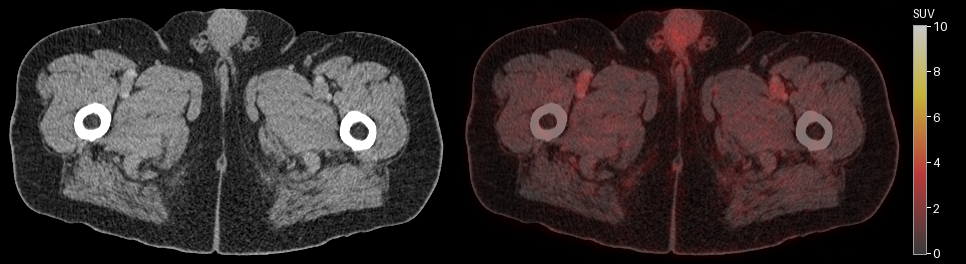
18F-FDG PET/CT, transverse slice; CT on the left, PET fused with CT on the right.
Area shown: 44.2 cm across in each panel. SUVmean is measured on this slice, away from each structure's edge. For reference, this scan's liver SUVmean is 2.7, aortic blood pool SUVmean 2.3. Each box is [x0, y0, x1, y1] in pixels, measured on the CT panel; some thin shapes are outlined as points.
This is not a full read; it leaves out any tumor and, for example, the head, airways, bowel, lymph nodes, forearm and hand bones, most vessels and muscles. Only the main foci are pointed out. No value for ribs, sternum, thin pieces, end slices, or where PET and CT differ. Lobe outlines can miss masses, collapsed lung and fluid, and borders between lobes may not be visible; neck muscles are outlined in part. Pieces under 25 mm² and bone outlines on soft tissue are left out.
Level of the upper thighs, below the pelvic bones.
Structures:
Left gluteus maximus: [274, 165, 383, 224]; SUVmean 0.8
Right gluteus maximus: [70, 162, 162, 219]; SUVmean 0.7
Left femur: [340, 111, 376, 150]; SUVmean 0.7
Right femur: [74, 103, 110, 140]; SUVmean 0.8